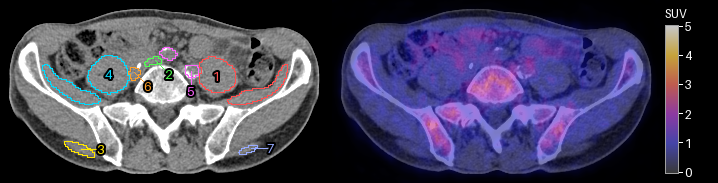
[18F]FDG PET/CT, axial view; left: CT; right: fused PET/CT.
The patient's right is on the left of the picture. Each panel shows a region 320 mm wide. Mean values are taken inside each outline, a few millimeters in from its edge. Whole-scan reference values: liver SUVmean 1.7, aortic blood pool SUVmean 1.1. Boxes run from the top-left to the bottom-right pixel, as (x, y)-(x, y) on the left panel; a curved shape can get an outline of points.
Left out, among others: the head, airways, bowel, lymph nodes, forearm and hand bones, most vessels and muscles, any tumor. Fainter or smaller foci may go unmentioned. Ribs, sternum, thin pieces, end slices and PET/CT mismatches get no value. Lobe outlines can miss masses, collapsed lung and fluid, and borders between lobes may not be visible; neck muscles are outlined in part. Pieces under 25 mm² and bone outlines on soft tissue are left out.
The slice passes through the pelvis.
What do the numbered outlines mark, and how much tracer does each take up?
1: left psoas and iliacus, SUVmean about 0.8
2: left iliac vein
3: right gluteus maximus
4: right psoas and iliacus, SUVmean about 0.9
5: left common iliac artery
6: right iliac vein
7: left gluteus maximus
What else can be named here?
Right iliac artery: (127, 44)-(157, 67)
Left deep back muscles: (170, 133)-(200, 167); SUVmean about 0.6
Right deep back muscles: (125, 133)-(158, 169); SUVmean about 0.6
Left gluteus medius: outline (302, 85) (306, 92) (291, 117) (255, 140) (236, 143) (236, 133) (248, 119); SUVmean about 0.8
Right gluteus medius: outline (19, 81) (32, 85) (45, 98) (89, 125) (94, 140) (87, 143) (48, 126) (25, 100); SUVmean about 0.8
Left ilium: outline (296, 48) (303, 51) (311, 64) (306, 83) (245, 115) (235, 127) (223, 157) (207, 163) (205, 142) (227, 108) (243, 110) (255, 107) (275, 95) (287, 80); SUVmean about 1.5
Right ilium: outline (31, 41) (37, 45) (41, 74) (56, 93) (81, 108) (97, 105) (120, 139) (118, 166) (98, 151) (93, 128) (84, 117) (24, 77) (19, 55); SUVmean about 1.6
Sacrum: outline (118, 102) (143, 105) (150, 120) (161, 130) (179, 117) (184, 105) (220, 105) (223, 112) (206, 123) (196, 120) (191, 124) (189, 120) (182, 120) (177, 129) (169, 133) (169, 149) (165, 152) (158, 135) (146, 121) (130, 126) (127, 120) (126, 124) (119, 123) (104, 114) (104, 107); SUVmean about 1.6
Vertebra: (135, 65)-(190, 101); SUVmean about 2.1